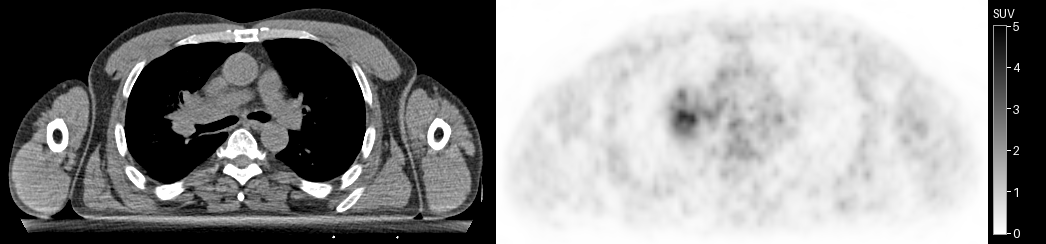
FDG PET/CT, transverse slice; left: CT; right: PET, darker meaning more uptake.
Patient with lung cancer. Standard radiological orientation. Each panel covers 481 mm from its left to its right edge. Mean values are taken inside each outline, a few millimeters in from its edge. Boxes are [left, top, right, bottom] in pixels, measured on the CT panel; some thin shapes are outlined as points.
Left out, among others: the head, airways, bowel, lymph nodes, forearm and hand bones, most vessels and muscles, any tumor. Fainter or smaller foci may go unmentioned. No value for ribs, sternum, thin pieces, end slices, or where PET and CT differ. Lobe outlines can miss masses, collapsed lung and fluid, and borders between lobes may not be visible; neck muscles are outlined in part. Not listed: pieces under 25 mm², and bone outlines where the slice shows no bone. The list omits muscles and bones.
The slice passes through the chest.
Anatomy and uptake:
Left lower lobe: [277, 131, 361, 181]; SUVmean 0.4
Right lower lobe: [145, 162, 193, 182] and [220, 133, 227, 144]
Left upper lobe: [265, 39, 364, 141]; SUVmean 0.3
Right upper lobe: [125, 43, 242, 168]; SUVmean 0.4
Aorta: [223, 53, 258, 85] and [260, 123, 288, 152]; SUVmean 1.1
Pulmonary artery: [257, 69, 299, 127] and [215, 91, 250, 107]; SUVmean 1.1
Focal uptake in the chest, right of the midline, at [178, 109, 201, 132]: peak SUV 4.2 in this picture.